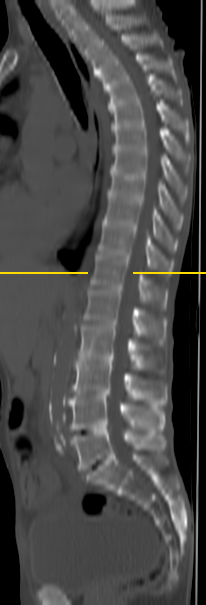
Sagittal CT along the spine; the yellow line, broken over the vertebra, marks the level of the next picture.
The slice is at T12.
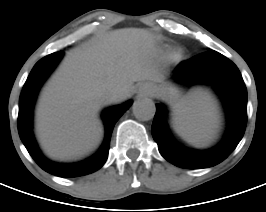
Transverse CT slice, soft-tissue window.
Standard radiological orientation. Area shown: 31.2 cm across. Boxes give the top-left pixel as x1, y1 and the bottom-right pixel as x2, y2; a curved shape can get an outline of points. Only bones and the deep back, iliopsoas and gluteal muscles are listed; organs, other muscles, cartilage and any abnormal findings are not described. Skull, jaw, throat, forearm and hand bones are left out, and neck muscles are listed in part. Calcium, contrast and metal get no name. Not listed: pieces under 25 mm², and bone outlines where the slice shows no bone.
Structures:
- Part of T11: x1=132 y1=176 x2=138 y2=186
- T12 vertebra: x1=114 y1=120 x2=150 y2=174
- Left 7th rib: x1=207 y1=39 x2=230 y2=57
- Left 8th rib: x1=242 y1=72 x2=249 y2=85
- Left 9th rib: x1=247 y1=103 x2=251 y2=117
- Left 10th rib: x1=234 y1=139 x2=244 y2=154
- Left 11th rib: x1=187 y1=169 x2=209 y2=175
- Left 12th rib: x1=152 y1=145 x2=162 y2=159
- Right 7th rib: x1=42 y1=42 x2=56 y2=55
- Right 8th rib: x1=19 y1=73 x2=26 y2=86
- Right 9th rib: x1=13 y1=105 x2=17 y2=119
- Right 10th rib: x1=20 y1=145 x2=31 y2=161
- Right 11th rib: x1=53 y1=177 x2=72 y2=185
- Right 12th rib: x1=104 y1=149 x2=115 y2=166
- Left deep back muscles: x1=141 y1=166 x2=186 y2=188
- Right deep back muscles: x1=80 y1=170 x2=130 y2=196